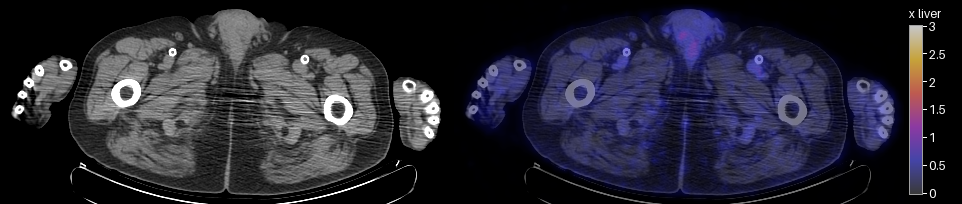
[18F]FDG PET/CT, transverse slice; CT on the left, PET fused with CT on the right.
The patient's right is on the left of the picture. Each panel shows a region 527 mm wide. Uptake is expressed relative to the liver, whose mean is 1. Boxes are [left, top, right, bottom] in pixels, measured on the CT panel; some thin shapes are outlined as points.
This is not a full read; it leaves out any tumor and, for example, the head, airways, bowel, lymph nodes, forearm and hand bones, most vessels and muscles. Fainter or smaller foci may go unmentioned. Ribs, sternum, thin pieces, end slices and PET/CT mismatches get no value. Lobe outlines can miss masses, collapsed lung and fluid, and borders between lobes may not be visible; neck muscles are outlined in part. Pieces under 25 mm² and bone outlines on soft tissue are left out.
Upper thighs.
Left gluteus maximus, [264, 136, 349, 180], about 0.2 x liver. Right gluteus maximus [112, 122, 192, 174]: about 0.2 x liver. The left femur is at [324, 94, 352, 125], about 0.2 x liver. Right femur, [111, 78, 140, 107], about 0.3 x liver.